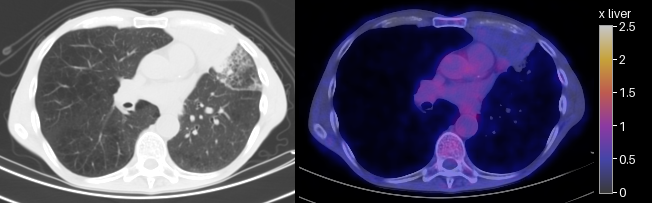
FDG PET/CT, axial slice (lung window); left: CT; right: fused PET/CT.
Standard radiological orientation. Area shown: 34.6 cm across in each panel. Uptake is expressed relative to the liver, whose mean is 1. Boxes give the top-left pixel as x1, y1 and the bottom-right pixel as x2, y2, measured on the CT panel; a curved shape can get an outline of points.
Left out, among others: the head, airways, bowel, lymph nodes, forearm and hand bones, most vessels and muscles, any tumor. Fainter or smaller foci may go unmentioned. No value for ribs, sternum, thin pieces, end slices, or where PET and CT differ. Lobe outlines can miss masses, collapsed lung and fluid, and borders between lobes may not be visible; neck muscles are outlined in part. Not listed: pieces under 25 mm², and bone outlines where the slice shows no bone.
Chest.
| Structure | Location | Uptake |
|---|---|---|
| left lower lobe | x1=167 y1=90 x2=260 y2=172 | mean uptake 0.2 times the liver's |
| right lower lobe | x1=46 y1=99 x2=159 y2=176 | mean uptake 0.2 times the liver's |
| left upper lobe | outline 243,49 252,58 260,83 253,78 252,89 225,89 188,96 201,76 208,73 211,67 226,77 232,74 232,66 235,64 232,60 236,60 238,64 246,55 245,52 242,54 | mean uptake 0.3 times the liver's |
| right upper lobe | x1=35 y1=26 x2=172 y2=138 | mean uptake 0.1 times the liver's |
| left atrium | x1=149 y1=85 x2=181 y2=103 | mean uptake 0.7 times the liver's |
| aorta | x1=141 y1=55 x2=168 y2=78 and x1=156 y1=115 x2=178 y2=138 | mean uptake 0.8 times the liver's |
| junction of the right ventricular outflow tract and the main pulmonary artery | x1=169 y1=45 x2=192 y2=74 | - |
| pulmonary artery | x1=120 y1=89 x2=136 y2=101 | - |
| left deep back muscles | x1=154 y1=179 x2=188 y2=189 | - |
| right deep back muscles | x1=117 y1=178 x2=146 y2=190 | - |
| right scapula | x1=15 y1=124 x2=27 y2=138 | - |
| sternum | x1=133 y1=17 x2=167 y2=27 | - |
| vertebrae (parts of two levels) | x1=124 y1=132 x2=177 y2=182 and x1=147 y1=176 x2=153 y2=186 | mean uptake 0.8 times the liver's |
| right ribs | x1=39 y1=41 x2=52 y2=57 and x1=30 y1=79 x2=36 y2=98 and x1=32 y1=113 x2=39 y2=132 and x1=44 y1=144 x2=58 y2=166 and x1=90 y1=168 x2=128 y2=182 | - |
| left ribs | x1=215 y1=28 x2=222 y2=32 and x1=241 y1=41 x2=256 y2=57 and x1=259 y1=70 x2=268 y2=85 and x1=259 y1=97 x2=266 y2=114 and x1=246 y1=127 x2=258 y2=152 and x1=172 y1=166 x2=213 y2=179 | - |